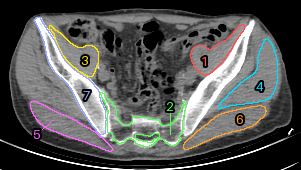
Axial CT, soft-tissue window.
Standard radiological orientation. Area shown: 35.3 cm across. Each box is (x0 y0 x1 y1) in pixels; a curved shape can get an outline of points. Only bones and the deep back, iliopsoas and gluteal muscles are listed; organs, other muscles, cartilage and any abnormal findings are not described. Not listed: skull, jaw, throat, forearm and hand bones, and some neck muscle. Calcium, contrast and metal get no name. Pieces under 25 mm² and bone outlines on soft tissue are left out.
Pelvis.
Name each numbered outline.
1: left iliopsoas muscle
2: sacrum
3: right iliopsoas muscle
4: left gluteus medius
5: right gluteus maximus
6: left gluteus maximus
7: right iliac bone
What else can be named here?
Left iliac bone: outline 252,20 253,26 239,70 220,90 194,129 185,135 184,117 188,101 200,83 228,58
Left paraspinal muscles: (156 144 166 151)
Right paraspinal muscles: (119 141 139 151)
Right gluteus medius: outline 25,40 29,43 34,65 40,76 72,101 77,106 77,113 30,98 23,91 18,79 17,60 19,47
Left gluteus minimus: outline 255,31 264,38 252,70 237,84 223,90 241,68 247,55 250,37
Right gluteus minimus: outline 33,31 38,36 46,62 66,85 68,93 58,89 37,66 31,46